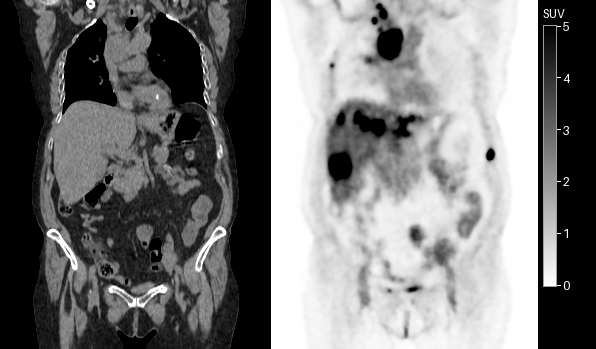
18F-FDG PET/CT, coronal view; CT on the left, PET in inverted gray scale on the right.
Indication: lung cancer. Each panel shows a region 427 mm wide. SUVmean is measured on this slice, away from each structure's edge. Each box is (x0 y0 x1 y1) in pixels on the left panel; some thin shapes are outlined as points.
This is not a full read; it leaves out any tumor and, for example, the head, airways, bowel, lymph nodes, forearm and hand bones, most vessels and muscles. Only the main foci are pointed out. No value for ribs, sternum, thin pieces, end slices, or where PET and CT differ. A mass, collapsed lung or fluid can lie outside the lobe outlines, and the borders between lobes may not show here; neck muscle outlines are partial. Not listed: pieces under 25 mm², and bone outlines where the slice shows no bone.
The plane lies in the middle of the trunk.
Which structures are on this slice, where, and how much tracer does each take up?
| Structure | Location | Uptake |
|---|---|---|
| urinary bladder | (130 282 153 294) | peak above SUV 5, the top of the scale |
| gallbladder | (100 167 105 173) | - |
| liver | (53 102 133 204) and (127 114 134 118) | SUVmean 2.9 |
| left lower lobe | (174 79 205 106) | SUVmean 0.5 |
| right lower lobe | (63 91 115 111) | SUVmean 0.7 |
| right middle lobe | (65 72 111 94) | SUVmean 0.8 |
| left upper lobe | (148 14 201 99) | SUVmean 0.6 |
| right upper lobe | (65 19 106 73) | SUVmean 0.6 |
| pancreas | (116 156 142 188) and (154 144 168 162) | SUVmean 2.0 |
| stomach | (143 110 179 143) | SUVmean 1.5; within 1 cm of its outline or inside it: peak above SUV 5, the top of the scale |
| left thyroid lobe | (137 5 142 17) | - |
| right thyroid lobe | (120 9 123 13) | - |
| myocardium | (147 84 170 111) | SUVmean 1.5 |
| left atrium | (135 82 152 101) | SUVmean 2.4 |
| right atrium | (113 84 132 104) | SUVmean 2.3 |
| left ventricle | (147 88 162 104) | SUVmean 2.3 |
| aorta | (127 33 150 53) | SUVmean 2.4 |
| left external iliac or femoral artery | (174 265 181 273) | - |
| right external iliac or femoral artery | (88 265 94 280) | - |
| right femoral artery | (88 291 91 301) | - |
| left external iliac or femoral vein | (174 274 179 297) | - |
| right external iliac or femoral vein | (92 275 97 297) | - |
| inferior vena cava | (119 103 131 115) | SUVmean 2.4 |
| portal and splenic vein | (103 146 129 157) and (152 147 156 155) | SUVmean 2.5 |
| pulmonary artery | (119 56 144 71) | SUVmean 2.5 |
| left gluteus medius | (214 251 221 267) | - |
| left gluteus minimus | (205 246 218 271) | SUVmean 0.8 |
| right gluteus minimus | (53 244 64 267) | - |
| left iliopsoas | (182 242 206 294) | SUVmean 1.0 |
| right iliopsoas | (73 254 88 292) | SUVmean 0.8 |
| left ilium | outline 217,226 221,226 225,232 223,236 215,239 209,246 199,271 196,271 195,265 198,256 | SUVmean 0.9 |
| left pubic bone | outline 161,284 165,288 164,292 157,292 152,295 142,308 137,306 136,302 139,296 | SUVmean 1.2 |
| right ilium | outline 51,228 58,231 59,236 72,253 76,263 75,269 71,266 71,261 62,247 54,239 49,238 47,233 | SUVmean 1.0 |
| right pubic bone | (109 286 134 306) | SUVmean 1.5 |
| right clavicle | (87 0 93 8) | - |
| right humerus | (40 0 58 4) | - |
| right ribs | (85 19 95 29) and (72 35 77 43) and (59 63 62 69) and (60 75 63 81) and (60 95 64 104) and (56 112 60 122) and (48 139 51 148) | - |
| left ribs | (166 16 177 22) and (199 44 203 50) and (202 56 204 64) and (203 63 206 74) and (204 77 209 88) and (204 93 209 104) and (209 114 215 125) and (218 146 221 157) | - |
Increased uptake in or close to the urinary bladder lies at (138 288 145 290); peak above SUV 5, the top of the scale.
A focus of increased uptake lies at the edge of a left rib, at (215 149 222 159); peak above SUV 5, the top of the scale. Focal uptake in the chest, right of the midline, next to the aorta and the right upper lobe, at (105 28 131 59): peak above SUV 5, the top of the scale. A focus of increased uptake lies in the lower neck or upper chest, right of the midline, at (105 4 115 18); peak above SUV 5, the top of the scale. There is a focus of increased uptake in the chest, right of the midline, next to the right upper lobe (peak above SUV 5, the top of the scale), at (101 18 105 24).
There is also increased uptake at (57 153 80 180), (82 110 114 136), (122 118 137 136) and (65 112 72 124) (brightest of these: peak above SUV 5, the top of the scale).